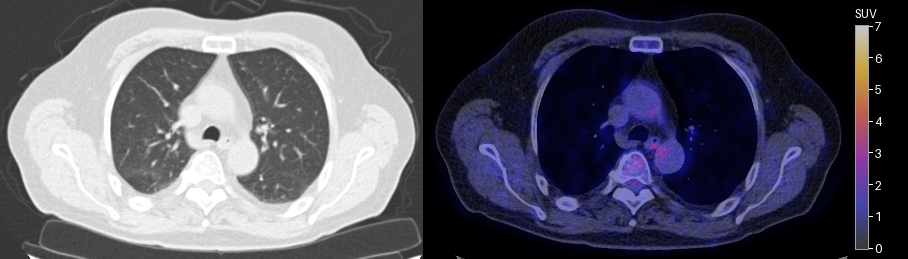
18F-FDG PET/CT, axial view (lung window); CT on the left, PET fused with CT on the right.
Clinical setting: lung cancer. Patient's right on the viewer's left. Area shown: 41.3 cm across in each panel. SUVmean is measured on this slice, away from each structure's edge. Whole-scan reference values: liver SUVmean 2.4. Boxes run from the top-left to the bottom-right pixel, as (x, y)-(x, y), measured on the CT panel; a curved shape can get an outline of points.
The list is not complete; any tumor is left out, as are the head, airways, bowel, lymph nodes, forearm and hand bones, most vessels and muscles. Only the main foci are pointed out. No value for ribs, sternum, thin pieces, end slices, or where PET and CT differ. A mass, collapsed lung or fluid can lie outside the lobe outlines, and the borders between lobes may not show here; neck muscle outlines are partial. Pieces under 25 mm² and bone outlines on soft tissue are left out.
The slice passes through the chest.
The left lower lobe is at (237, 171)-(308, 204), SUVmean 0.5, well below the liver. Right lower lobe: (124, 175)-(154, 194). Left upper lobe, (227, 48)-(328, 185), SUVmean 0.4, well below the liver. The right upper lobe is at (110, 48)-(216, 191), SUVmean 0.4, well below the liver. Aorta, (198, 85)-(234, 119) and (227, 138)-(257, 173), SUVmean 1.5, below the liver. Left deep back muscles, (212, 205)-(246, 225), SUVmean 0.6. Right deep back muscles (167, 202)-(200, 225): SUVmean 0.7. The left scapula is at outline (365, 147) (372, 147) (373, 152) (356, 166) (349, 187) (310, 222) (312, 215) (322, 206) (331, 203) (347, 186) (357, 155). Right scapula at outline (55, 144) (68, 147) (82, 186) (99, 203) (111, 207) (116, 212) (117, 218) (112, 217) (104, 206) (96, 203) (80, 188) (70, 162) (53, 151) (52, 147). Sternum at (203, 36)-(235, 52). The vertebrae (parts of two levels) are at (187, 152)-(223, 184) and (186, 191)-(226, 213) and (203, 220)-(208, 225), SUVmean 1.6. The right ribs are at outline (120, 80) (109, 111) (109, 153) (106, 147) (106, 137) (104, 136) (104, 118) (106, 117) (107, 101) (116, 83) and (110, 175)-(120, 194) and (174, 176)-(188, 194) and (130, 197)-(152, 210). Left ribs at (298, 57)-(331, 114) and (318, 163)-(331, 190) and (283, 198)-(311, 216).